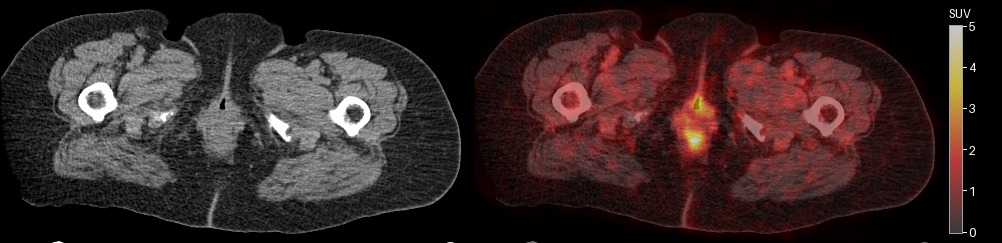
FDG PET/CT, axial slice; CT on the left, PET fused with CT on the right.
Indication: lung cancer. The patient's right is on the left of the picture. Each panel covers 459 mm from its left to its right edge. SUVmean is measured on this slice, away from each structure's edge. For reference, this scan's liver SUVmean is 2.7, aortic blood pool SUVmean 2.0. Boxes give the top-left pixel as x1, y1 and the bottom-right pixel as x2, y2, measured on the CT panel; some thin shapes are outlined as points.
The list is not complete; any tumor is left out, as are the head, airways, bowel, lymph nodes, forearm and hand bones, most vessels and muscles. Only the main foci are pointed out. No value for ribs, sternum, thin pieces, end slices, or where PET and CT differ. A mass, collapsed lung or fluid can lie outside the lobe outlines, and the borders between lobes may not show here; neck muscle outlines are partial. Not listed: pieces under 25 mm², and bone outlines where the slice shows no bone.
Pelvic level.
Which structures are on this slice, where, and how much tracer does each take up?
Anatomy and uptake:
Left gluteus maximus: x1=263 y1=148 x2=377 y2=199; SUVmean about 0.6
Right gluteus maximus: x1=64 y1=135 x2=168 y2=184; SUVmean about 0.6
Left ischium: x1=268 y1=114 x2=290 y2=140
Right ischium: x1=157 y1=112 x2=173 y2=120
Left femur: x1=331 y1=95 x2=369 y2=135; SUVmean about 1.0
Right femur: x1=79 y1=82 x2=116 y2=120; SUVmean about 1.3
There is increased uptake outside the named organs at x1=216 y1=136 x2=225 y2=144 (peak over SUV 5, where the scale ends).